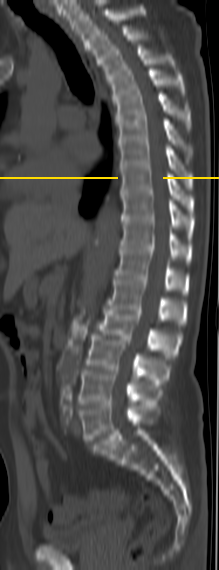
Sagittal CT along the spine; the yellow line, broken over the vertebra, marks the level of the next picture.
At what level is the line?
Level: T9.
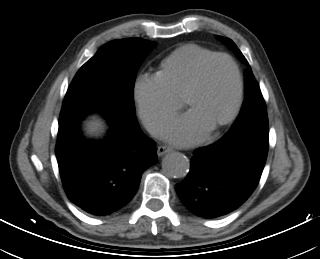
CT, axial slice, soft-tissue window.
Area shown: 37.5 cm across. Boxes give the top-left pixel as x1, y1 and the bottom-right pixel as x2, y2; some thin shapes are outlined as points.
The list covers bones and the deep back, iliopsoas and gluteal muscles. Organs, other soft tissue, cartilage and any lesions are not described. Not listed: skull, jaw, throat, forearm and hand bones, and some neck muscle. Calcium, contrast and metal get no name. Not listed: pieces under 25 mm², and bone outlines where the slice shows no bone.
Labeled structures:
- Part of T8: x1=152 y1=221 x2=155 y2=233
- T9 vertebra: x1=129 y1=174 x2=178 y2=224
- Left 6th rib: x1=260 y1=83 x2=267 y2=101
- Left 7th rib: x1=269 y1=129 x2=275 y2=147
- Left 8th rib: x1=259 y1=167 x2=268 y2=189
- Left 9th rib: x1=203 y1=213 x2=237 y2=227
- Right 6th rib: x1=60 y1=79 x2=67 y2=98
- Right 7th rib: x1=51 y1=119 x2=57 y2=137
- Right 8th rib: x1=51 y1=157 x2=58 y2=178
- Right 9th rib: x1=69 y1=205 x2=102 y2=224
- Sternum: x1=153 y1=23 x2=185 y2=37
- Right scapula: x1=32 y1=156 x2=41 y2=170
- Left deep back muscles: x1=159 y1=220 x2=198 y2=236
- Right deep back muscles: x1=111 y1=218 x2=149 y2=234